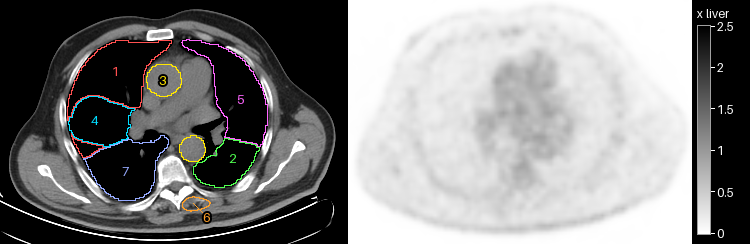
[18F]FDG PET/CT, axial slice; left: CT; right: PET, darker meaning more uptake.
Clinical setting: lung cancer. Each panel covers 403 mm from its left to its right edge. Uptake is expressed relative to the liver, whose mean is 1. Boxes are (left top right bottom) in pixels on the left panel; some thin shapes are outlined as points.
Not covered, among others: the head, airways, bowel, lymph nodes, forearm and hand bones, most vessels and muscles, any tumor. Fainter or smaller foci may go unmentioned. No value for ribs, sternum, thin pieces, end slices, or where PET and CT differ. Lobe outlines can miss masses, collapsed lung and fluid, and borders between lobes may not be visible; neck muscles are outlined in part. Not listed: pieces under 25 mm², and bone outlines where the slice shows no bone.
Chest.
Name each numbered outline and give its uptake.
1: right upper lobe, mean uptake 0.2 times the liver's
2: left lower lobe, mean uptake 0.3 times the liver's
3: aorta, mean uptake 0.8 times the liver's
4: right middle lobe, mean uptake 0.2 times the liver's
5: left upper lobe, mean uptake 0.2 times the liver's
6: left deep back muscles, mean uptake 0.4 times the liver's
7: right lower lobe, mean uptake 0.3 times the liver's
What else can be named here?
Pulmonary artery: outline 189,63 200,63 207,69 208,81 201,97 186,104 170,119 138,132 136,125 140,121 181,91 182,68 and (215 131 222 142); mean uptake 0.7 times the liver's
Right deep back muscles: (148 201 174 215); mean uptake 0.4 times the liver's
Left scapula: outline 296,142 300,142 304,147 294,152 278,174 257,191 262,183 269,180 277,172 279,166 288,158
Right scapula: outline 41,165 49,168 53,178 64,189 86,198 89,202 66,192 50,177 41,174 38,169
Sternum: (147 29 172 40)
Vertebrae (parts of two levels): (159 157 187 185) and (179 187 188 193) and (161 189 192 207) and (161 190 172 195); mean uptake 0.7 times the liver's
Right ribs: (69 55 87 83) and (60 100 65 127) and (65 141 76 160) and (80 171 105 200) and outline 158,184 160,191 150,205 140,210 130,210 127,207 145,200 156,190
Left ribs: (232 49 252 66) and (261 80 272 108) and (262 131 271 155) and (234 174 252 191) and (189 180 215 196)